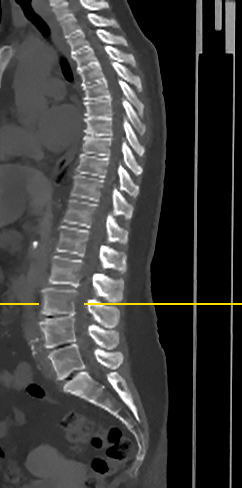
Sagittal CT along the spine; the yellow line, broken over the vertebra, marks the level of the next picture.
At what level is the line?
The line crosses the L3 vertebral body.
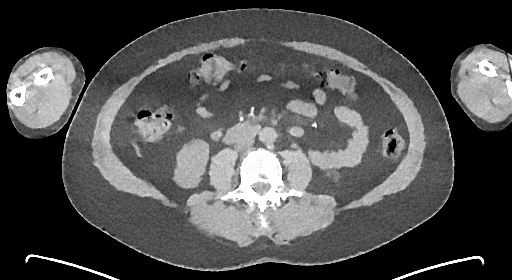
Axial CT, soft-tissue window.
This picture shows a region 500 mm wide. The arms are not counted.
Cross-sectional areas at the third lumbar vertebra:
Skeletal muscle: 121 cm², mean density 38 HU
Subcutaneous fat: 285 cm²
Visceral fat: 211 cm²